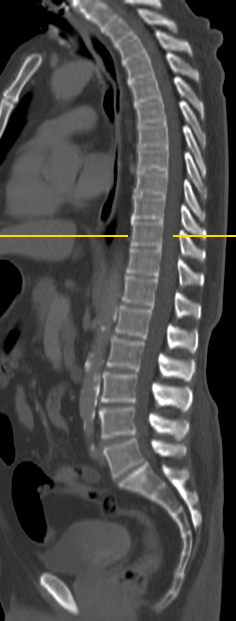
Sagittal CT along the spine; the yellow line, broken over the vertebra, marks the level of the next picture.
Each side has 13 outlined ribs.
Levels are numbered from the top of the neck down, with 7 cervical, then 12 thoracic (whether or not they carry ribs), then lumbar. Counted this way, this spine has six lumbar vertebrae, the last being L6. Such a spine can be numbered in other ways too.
Level: T11.
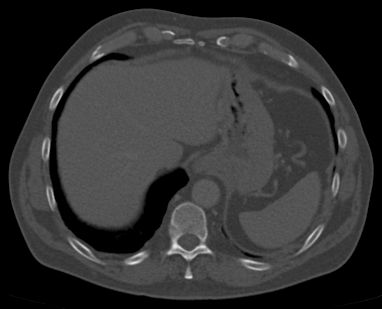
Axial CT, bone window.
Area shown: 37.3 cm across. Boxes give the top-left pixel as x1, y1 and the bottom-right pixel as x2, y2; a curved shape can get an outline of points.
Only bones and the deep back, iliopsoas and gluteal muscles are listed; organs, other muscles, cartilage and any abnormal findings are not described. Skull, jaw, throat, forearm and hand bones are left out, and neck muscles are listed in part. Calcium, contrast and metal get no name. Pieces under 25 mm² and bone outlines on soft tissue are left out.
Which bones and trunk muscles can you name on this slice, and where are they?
| Structure | Location |
|---|---|
| part of T10 | x1=185 y1=267 x2=192 y2=278 |
| T11 | x1=162 y1=203 x2=213 y2=260 |
| left rib 6 | x1=287 y1=55 x2=295 y2=66 |
| left rib 7 | x1=321 y1=85 x2=334 y2=104 |
| left rib 8 | x1=338 y1=128 x2=346 y2=147 |
| left rib 9 | x1=332 y1=173 x2=338 y2=195 |
| left rib 10 | x1=296 y1=224 x2=323 y2=254 |
| left rib 11 | x1=242 y1=259 x2=271 y2=269 |
| right rib 6 | x1=92 y1=47 x2=103 y2=58 |
| right rib 7 | x1=50 y1=87 x2=63 y2=107 |
| right rib 8 | x1=42 y1=136 x2=49 y2=160 |
| right rib 9 | x1=45 y1=185 x2=54 y2=209 |
| right rib 10 | x1=67 y1=236 x2=101 y2=263 |
| right rib 11 | x1=122 y1=251 x2=148 y2=264 |
| left paraspinal muscles | x1=195 y1=258 x2=251 y2=283 |
| right paraspinal muscles | x1=124 y1=258 x2=183 y2=280 |